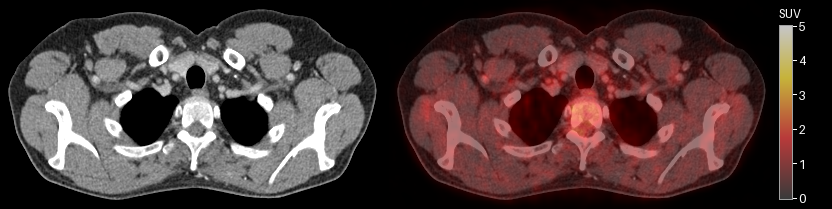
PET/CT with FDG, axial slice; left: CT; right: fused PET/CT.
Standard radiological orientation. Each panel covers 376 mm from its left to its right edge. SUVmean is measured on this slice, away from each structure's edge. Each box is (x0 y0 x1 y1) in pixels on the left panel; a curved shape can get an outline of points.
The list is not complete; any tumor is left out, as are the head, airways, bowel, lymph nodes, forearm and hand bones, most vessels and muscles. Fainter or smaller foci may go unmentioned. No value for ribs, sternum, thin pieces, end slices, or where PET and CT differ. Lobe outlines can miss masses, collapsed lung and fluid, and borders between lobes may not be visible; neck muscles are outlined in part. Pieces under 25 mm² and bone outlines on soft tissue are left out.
Level of the thoracic inlet.
Left upper lobe, (221 98 266 143), SUVmean 0.6. The right upper lobe is at (123 90 175 143), SUVmean 0.7. Left thyroid lobe: (193 56 217 74). The right thyroid lobe is at (169 55 192 76), SUVmean 0.9. Left deep back muscles (201 143 229 168): SUVmean 0.9. Right deep back muscles, (160 143 189 166), SUVmean 0.9. Left clavicle, (223 48 244 68), SUVmean 0.6. Right clavicle, (150 45 169 65), SUVmean 0.7. Left scapula, outline 334,103 340,108 327,119 324,138 324,153 332,160 332,165 320,169 316,152 303,149 291,156 270,181 285,158 313,132 318,110, SUVmean 1.0. Right scapula outline 50,101 60,102 66,107 72,130 93,148 96,155 72,143 65,150 61,169 49,163 58,149 59,128 57,118 45,108: SUVmean 0.9. Vertebrae (parts of two levels) (183 103 212 126) and outline 183,130 190,137 195,138 203,137 207,132 214,134 214,139 201,146 197,152 194,170 190,166 192,150 178,137 and (163 143 172 153): SUVmean 1.8. The right ribs are at (115 92 131 106) and (106 120 120 136) and (115 141 163 156). Left ribs: (258 95 272 109) and (269 124 283 142) and (231 144 266 157).